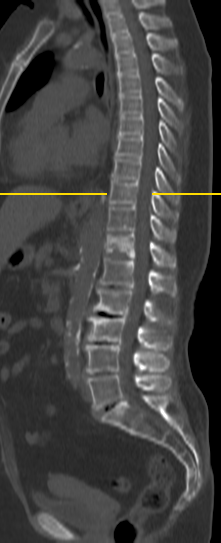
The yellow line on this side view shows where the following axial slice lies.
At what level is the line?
The line runs through the body of T10.
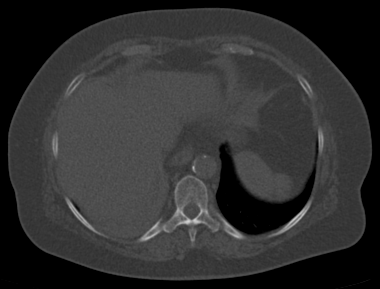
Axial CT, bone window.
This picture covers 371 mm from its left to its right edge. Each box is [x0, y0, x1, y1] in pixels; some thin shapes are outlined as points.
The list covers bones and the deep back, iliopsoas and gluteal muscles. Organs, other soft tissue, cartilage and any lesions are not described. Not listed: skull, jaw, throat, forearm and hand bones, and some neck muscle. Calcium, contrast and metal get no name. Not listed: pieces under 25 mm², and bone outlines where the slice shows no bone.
Structures:
- Part of T9: [188, 227, 197, 241]
- T10 vertebra: [164, 176, 218, 232]
- Left 7th rib: [298, 76, 313, 98]
- Left 8th rib: [318, 128, 322, 153]
- Left 9th rib: [267, 201, 309, 237]
- Left 10th rib: [210, 208, 243, 238]
- Right 7th rib: [64, 74, 83, 96]
- Right 8th rib: [52, 133, 57, 158]
- Right 9th rib: [66, 197, 106, 237]
- Right 10th rib: [140, 221, 165, 240]
- Left deep back muscles: [197, 228, 240, 253]
- Right deep back muscles: [143, 230, 188, 257]